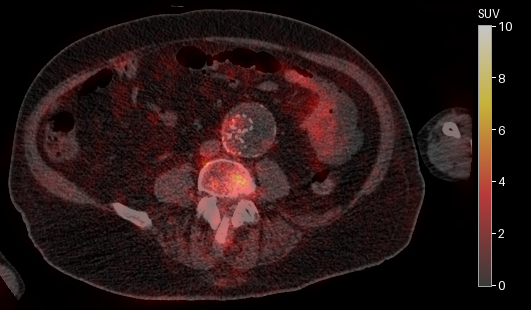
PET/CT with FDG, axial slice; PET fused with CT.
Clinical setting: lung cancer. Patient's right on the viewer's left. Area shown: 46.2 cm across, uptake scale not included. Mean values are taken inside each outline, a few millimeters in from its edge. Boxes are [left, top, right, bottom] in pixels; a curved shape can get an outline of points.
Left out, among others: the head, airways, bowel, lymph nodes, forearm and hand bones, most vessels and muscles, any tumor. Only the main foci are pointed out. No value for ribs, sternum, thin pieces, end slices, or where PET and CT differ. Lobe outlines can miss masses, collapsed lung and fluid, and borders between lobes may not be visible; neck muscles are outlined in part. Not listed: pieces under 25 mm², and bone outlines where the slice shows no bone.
Level of the iliac crests.
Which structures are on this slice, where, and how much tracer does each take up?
[{"structure": "aorta", "location": "[222, 107, 275, 155]", "uptake": "SUVmean about 1.0"}, {"structure": "inferior vena cava", "location": "[199, 139, 220, 157]", "uptake": "SUVmean about 1.8"}, {"structure": "left deep back muscles", "location": "[230, 222, 295, 268]", "uptake": "SUVmean about 1.0"}, {"structure": "right deep back muscles", "location": "[159, 218, 215, 268]", "uptake": "SUVmean about 1.0"}, {"structure": "left psoas", "location": "[256, 161, 288, 198]", "uptake": "SUVmean about 0.7"}, {"structure": "right psoas", "location": "[156, 165, 192, 203]", "uptake": "SUVmean about 1.0"}, {"structure": "right ilium", "location": "[110, 202, 151, 228]", "uptake": "SUVmean about 0.8"}, {"structure": "vertebrae (parts of two levels)", "location": "[198, 159, 254, 197] and [196, 198, 214, 215] and [239, 201, 258, 221] and [204, 202, 218, 228] and [232, 207, 251, 226] and [216, 218, 228, 241]", "uptake": "SUVmean about 2.5 away from the foci"}]
A focus of increased uptake lies in the spine, at [229, 173, 247, 187]; peak SUV 5.3 in this picture. A focus of increased uptake lies in the spine, at [228, 186, 233, 189]; peak SUV 4.4 in this picture.